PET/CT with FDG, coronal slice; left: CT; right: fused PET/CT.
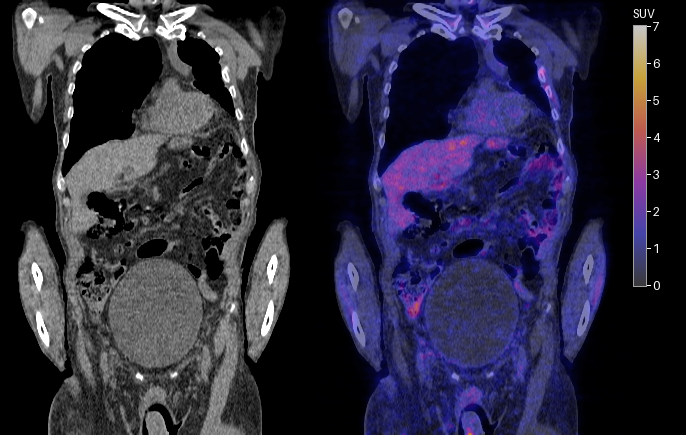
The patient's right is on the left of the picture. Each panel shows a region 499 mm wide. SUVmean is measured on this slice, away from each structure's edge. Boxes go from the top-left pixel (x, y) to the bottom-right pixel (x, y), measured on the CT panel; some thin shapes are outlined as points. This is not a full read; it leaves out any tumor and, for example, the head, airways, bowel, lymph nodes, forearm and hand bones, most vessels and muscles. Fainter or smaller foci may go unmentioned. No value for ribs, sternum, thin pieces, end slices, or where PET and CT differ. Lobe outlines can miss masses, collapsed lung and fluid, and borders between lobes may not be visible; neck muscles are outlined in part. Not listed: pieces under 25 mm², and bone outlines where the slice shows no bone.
The plane lies in the front part of the trunk.
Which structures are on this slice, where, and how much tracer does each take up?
The urinary bladder is at (107, 259) to (200, 368), peak SUV 1.9 in this picture. The gallbladder is at (80, 189) to (90, 201). Liver (65, 135) to (166, 231): SUVmean 2.3. The right lower lobe is at (62, 131) to (107, 173), SUVmean 0.2, well below the liver. Right middle lobe (70, 88) to (142, 138): SUVmean 0.3, well below the liver. The left upper lobe is at (178, 39) to (233, 115), SUVmean 0.4, well below the liver. Right upper lobe (75, 34) to (160, 96): SUVmean 0.3, well below the liver. Pancreas at (140, 172) to (157, 186) and (159, 165) to (167, 173). Stomach, (167, 137) to (191, 149) and (123, 180) to (134, 188), SUVmean 2.4, similar to the liver. Myocardium, (178, 92) to (213, 128), SUVmean 1.2, below the liver. Left ventricle (186, 97) to (207, 121): SUVmean 1.4, below the liver. The right ventricle is at (143, 81) to (193, 132), SUVmean 1.5, below the liver. Left external iliac or femoral artery: (203, 345) to (210, 365). Right external iliac or femoral artery: (100, 352) to (106, 370). Left iliopsoas at (216, 317) to (224, 351). The right pubic bone near the pubic tubercle is at (137, 373) to (141, 380). Left clavicle, (161, 7) to (194, 29), SUVmean 1.5. Right clavicle (97, 4) to (144, 31): SUVmean 1.3. The right humerus is at (23, 7) to (35, 29) and (39, 17) to (42, 21). Sternum: (156, 24) to (169, 38) and (143, 28) to (146, 31). The right ribs are at (115, 24) to (125, 31) and (100, 32) to (108, 36) and (82, 45) to (90, 51) and (73, 62) to (81, 72) and (68, 84) to (74, 95) and (68, 107) to (72, 117) and (63, 133) to (69, 147) and (57, 174) to (62, 186). The left ribs are at (180, 24) to (184, 29) and (197, 32) to (204, 38) and (214, 49) to (221, 55) and (222, 69) to (228, 81) and (229, 86) to (234, 96) and (236, 109) to (240, 119) and (241, 139) to (246, 153).